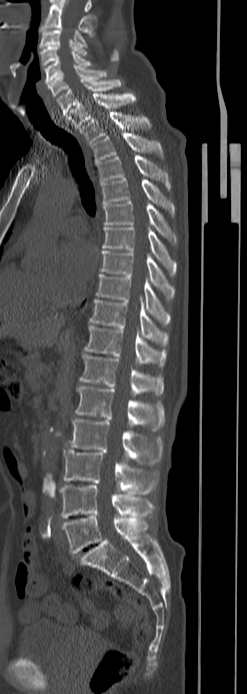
Sagittal CT following the curve of the spine, bone window.
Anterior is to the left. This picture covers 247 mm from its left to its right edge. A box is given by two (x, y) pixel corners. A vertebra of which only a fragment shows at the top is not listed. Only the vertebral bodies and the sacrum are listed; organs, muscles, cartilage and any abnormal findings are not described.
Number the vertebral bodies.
C2 at (41, 5)-(61, 29) (with the dens). The C3 vertebra is at (42, 30)-(60, 44). C4 at (42, 47)-(56, 62). C5: (45, 63)-(60, 78). C6: (50, 78)-(63, 91). The C7 vertebra is at (60, 93)-(75, 109). The T1 vertebra is at (69, 107)-(89, 124). T2: (83, 122)-(102, 140). T3 at (93, 139)-(113, 158). The T4 vertebra is at (98, 159)-(122, 179). The T5 vertebra is at (103, 181)-(128, 202). T6 at (104, 204)-(133, 224). The T7 vertebra is at (103, 227)-(133, 250). T8 at (103, 252)-(133, 273). T9 at (99, 277)-(130, 299). T10 at (93, 300)-(126, 325). T11: (88, 328)-(122, 353). T12 at (82, 356)-(117, 385). The L1 vertebra is at (77, 387)-(113, 416). L2: (72, 420)-(109, 449). L3 at (63, 450)-(102, 482). The L4 vertebra is at (62, 485)-(97, 515). L5: (63, 516)-(100, 551). Sacrum and coccyx: (80, 537)-(171, 677).